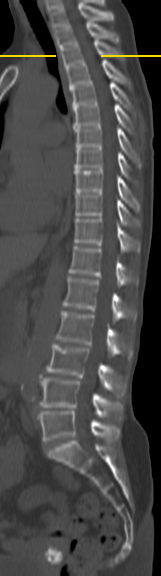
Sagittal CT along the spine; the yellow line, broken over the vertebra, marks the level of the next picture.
The line crosses the T3 vertebral body.
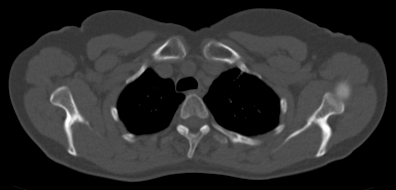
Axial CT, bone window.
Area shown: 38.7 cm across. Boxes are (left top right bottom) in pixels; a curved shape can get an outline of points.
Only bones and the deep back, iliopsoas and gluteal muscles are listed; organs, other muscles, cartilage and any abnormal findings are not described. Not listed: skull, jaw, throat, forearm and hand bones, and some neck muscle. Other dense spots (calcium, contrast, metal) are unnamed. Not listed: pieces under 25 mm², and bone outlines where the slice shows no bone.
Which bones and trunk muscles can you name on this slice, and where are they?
T3 vertebra at (180 94 207 117) and (177 128 208 157). Part of T4: (215 135 227 142) and (200 124 208 130) and (178 124 188 130). The left 1st rib is at (238 61 262 78). Left 2nd rib: (280 98 285 113). The left 3rd rib is at (275 124 284 133). The left 4th rib is at (212 123 259 144). Right 1st rib at (126 64 145 83). Right 2nd rib at (111 108 117 120). Right 3rd rib at (123 134 134 142). The left clavicle is at (204 41 242 62). Right clavicle at (150 39 185 60). Left humerus at (331 80 351 101). The left scapula is at outline 327,92 342,100 344,109 327,120 331,137 324,153 316,156 320,133 315,126 283,144 291,133 305,125 306,118 319,106. Right scapula: outline 61,86 69,88 75,104 87,120 87,125 80,124 73,130 75,155 68,151 63,129 66,114 50,102 52,92. The left deep back muscles are at (198 137 227 157). Right deep back muscles at (158 137 187 156).